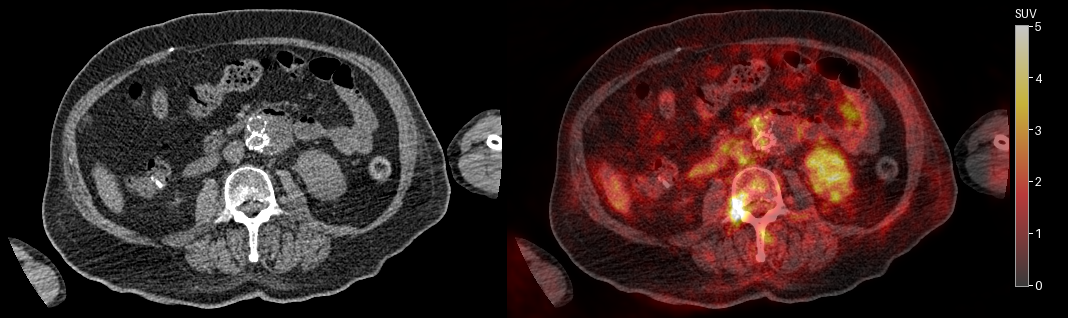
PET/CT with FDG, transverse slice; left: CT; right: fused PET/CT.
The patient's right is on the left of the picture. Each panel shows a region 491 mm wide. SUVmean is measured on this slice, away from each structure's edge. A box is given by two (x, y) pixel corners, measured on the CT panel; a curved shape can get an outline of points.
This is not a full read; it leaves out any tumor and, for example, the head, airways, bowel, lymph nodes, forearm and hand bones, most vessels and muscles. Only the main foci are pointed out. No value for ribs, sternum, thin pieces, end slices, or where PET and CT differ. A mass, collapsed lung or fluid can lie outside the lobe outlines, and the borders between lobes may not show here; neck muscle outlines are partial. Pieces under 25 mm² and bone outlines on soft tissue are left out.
The slice passes through the abdomen.
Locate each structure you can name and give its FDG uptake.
Left kidney, (297, 149)-(345, 199), SUVmean 3.2. Liver (92, 163)-(124, 211): SUVmean 2.1. The pancreas is at (205, 131)-(219, 147). Aorta, (248, 115)-(290, 153), SUVmean 1.6. Inferior vena cava (223, 140)-(244, 162): SUVmean 2.4. Left deep back muscles (262, 222)-(325, 271): SUVmean 1.1. The right deep back muscles are at (189, 228)-(247, 273), SUVmean 1.0. Left psoas (279, 171)-(305, 210): SUVmean 0.7. Right psoas, (195, 180)-(218, 221), SUVmean 1.1. Vertebra outline (245, 166) (261, 169) (267, 174) (274, 202) (282, 211) (269, 214) (259, 223) (256, 261) (249, 259) (251, 245) (245, 223) (235, 221) (233, 216) (217, 221) (226, 208) (226, 179): SUVmean 2.0 outside the focus.
Increased uptake in or close to the left kidney lies at (321, 174)-(331, 181); peak SUV 4.6 in this picture.
A focus of increased uptake lies at the edge of the spine, at (224, 194)-(238, 222); peak above SUV 5, the top of the scale.